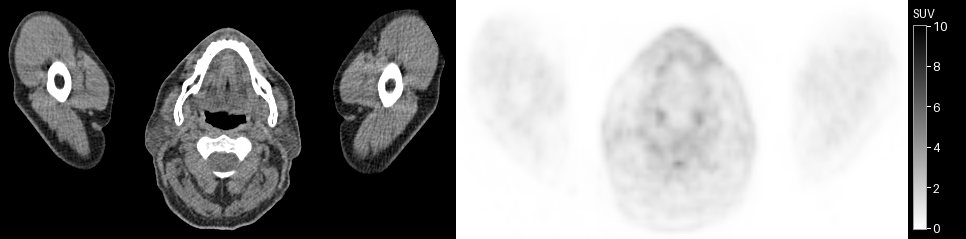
18F-FDG PET/CT, axial view; left: CT; right: PET, darker meaning more uptake.
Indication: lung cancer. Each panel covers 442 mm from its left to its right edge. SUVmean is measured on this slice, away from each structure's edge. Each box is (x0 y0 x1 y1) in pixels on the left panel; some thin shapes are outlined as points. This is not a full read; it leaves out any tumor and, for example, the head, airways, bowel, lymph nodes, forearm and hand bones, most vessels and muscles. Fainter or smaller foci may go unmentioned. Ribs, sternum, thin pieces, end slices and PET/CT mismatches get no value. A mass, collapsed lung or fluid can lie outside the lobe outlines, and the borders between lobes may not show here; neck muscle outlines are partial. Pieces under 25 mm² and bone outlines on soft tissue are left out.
Level of the upper cervical spine.
| Structure | Location | Uptake |
|---|---|---|
| left humerus | (378 63 402 107) | mean SUV 0.8 |
| right humerus | (47 60 70 102) | mean SUV 0.8 |
| cervical vertebrae (parts of two levels) | (198 136 250 159) and (214 171 232 176) | mean SUV 2.4 |